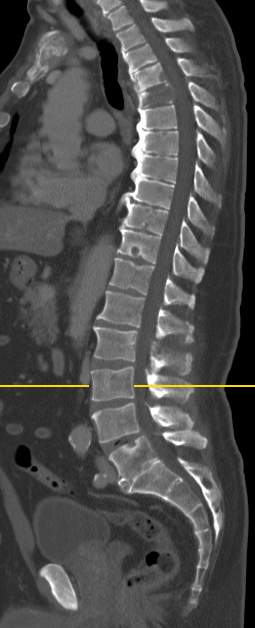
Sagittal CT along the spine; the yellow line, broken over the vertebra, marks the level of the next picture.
Level: L3.
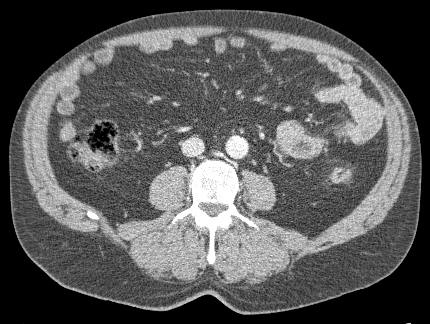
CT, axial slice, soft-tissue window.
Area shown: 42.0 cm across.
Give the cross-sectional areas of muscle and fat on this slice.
Subcutaneous fat: 248 cm²
Visceral fat: 358 cm², mean density -95 HU
Skeletal muscle: 213 cm², mean density 38 HU